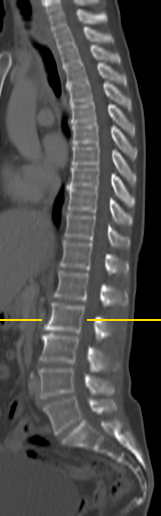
The yellow line on this side view shows where the following axial slice lies.
The line crosses the L2 vertebral body.
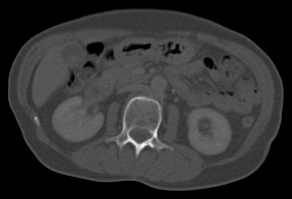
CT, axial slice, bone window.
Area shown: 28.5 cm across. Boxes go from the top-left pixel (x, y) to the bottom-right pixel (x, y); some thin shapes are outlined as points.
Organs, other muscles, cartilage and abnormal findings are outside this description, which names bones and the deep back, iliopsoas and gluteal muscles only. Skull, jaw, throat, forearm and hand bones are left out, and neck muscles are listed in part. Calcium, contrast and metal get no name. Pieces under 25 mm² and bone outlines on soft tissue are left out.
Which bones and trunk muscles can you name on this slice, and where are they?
The L2 vertebra is at (106, 95) to (172, 156). The left deep back muscles are at (140, 151) to (196, 179). Right deep back muscles: (76, 146) to (133, 173). Left psoas: (163, 106) to (176, 139). The right psoas is at (106, 103) to (118, 133).